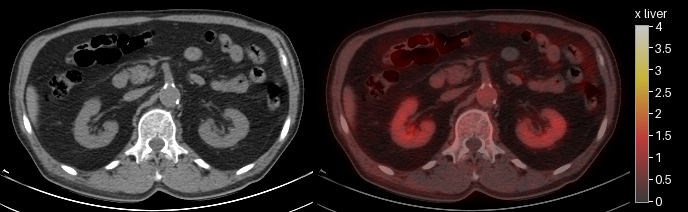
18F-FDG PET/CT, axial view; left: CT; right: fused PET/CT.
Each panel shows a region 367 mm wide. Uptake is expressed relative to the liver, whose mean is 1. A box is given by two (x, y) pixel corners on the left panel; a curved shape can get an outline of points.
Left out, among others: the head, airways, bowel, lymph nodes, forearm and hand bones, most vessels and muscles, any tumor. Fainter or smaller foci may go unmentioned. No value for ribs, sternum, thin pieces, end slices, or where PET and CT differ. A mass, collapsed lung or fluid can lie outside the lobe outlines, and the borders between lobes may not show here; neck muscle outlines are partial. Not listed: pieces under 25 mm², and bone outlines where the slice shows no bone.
Abdomen.
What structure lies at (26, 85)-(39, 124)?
Liver.
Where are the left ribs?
At (281, 118)-(289, 139) and (195, 160)-(209, 168) and (237, 164)-(253, 174).
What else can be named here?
Right ribs: (23, 115)-(30, 132) and (105, 161)-(118, 168) and (61, 165)-(75, 174)
Inferior vena cava: (123, 89)-(143, 100)
Pancreas: (128, 65)-(153, 83); mean uptake 0.5 times the liver's
Right deep back muscles: (91, 162)-(152, 191); mean uptake 0.3 times the liver's
Vertebra: (126, 110)-(186, 162); mean uptake 0.6 times the liver's
Left kidney: (199, 109)-(248, 147); mean uptake 1.1 times the liver's
Left deep back muscles: (164, 159)-(223, 189); mean uptake 0.3 times the liver's
Aorta: (159, 85)-(180, 105); mean uptake 0.8 times the liver's
Right kidney: (74, 100)-(118, 147); mean uptake 1.1 times the liver's